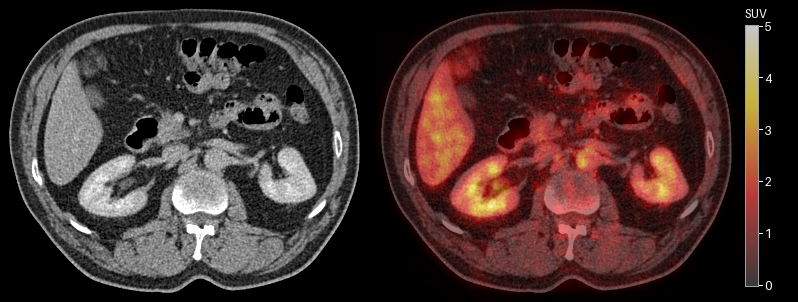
[18F]FDG PET/CT, axial view; CT on the left, PET fused with CT on the right.
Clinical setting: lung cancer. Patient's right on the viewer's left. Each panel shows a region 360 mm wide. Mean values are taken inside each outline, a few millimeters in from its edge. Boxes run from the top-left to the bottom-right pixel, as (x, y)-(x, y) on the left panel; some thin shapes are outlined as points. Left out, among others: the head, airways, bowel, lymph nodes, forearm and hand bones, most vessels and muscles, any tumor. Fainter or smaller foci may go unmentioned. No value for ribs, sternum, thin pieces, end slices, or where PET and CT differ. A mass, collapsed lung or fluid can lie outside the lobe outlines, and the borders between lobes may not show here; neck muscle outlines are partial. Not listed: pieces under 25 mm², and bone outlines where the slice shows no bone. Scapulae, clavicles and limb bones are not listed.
The slice passes through the abdomen.
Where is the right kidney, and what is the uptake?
At (78, 154)-(147, 216); SUVmean 2.6.
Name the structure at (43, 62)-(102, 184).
Liver, SUVmean 2.2.
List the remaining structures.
Pancreas: (155, 113)-(188, 144); SUVmean 1.7
Inferior vena cava: (163, 143)-(188, 161); SUVmean 1.5
Left ribs: (334, 131)-(341, 156) and (309, 200)-(325, 216)
Left kidney: (258, 148)-(316, 202); SUVmean 2.4
Right psoas: (160, 191)-(170, 218)
Right ribs: (32, 157)-(40, 184) and (71, 220)-(90, 232)
Vertebra: outline (177, 189) (188, 202) (195, 205) (213, 208) (225, 202) (224, 210) (217, 213) (205, 210) (182, 212) (172, 201) and outline (188, 225) (197, 226) (200, 230) (205, 226) (213, 226) (213, 235) (206, 233) (202, 237) (199, 245) (199, 253) (201, 254) (199, 259) (194, 258) (197, 236) (193, 232) (188, 232)
Gallbladder: (88, 89)-(102, 105)
Left psoas: (231, 193)-(244, 218)
Left deep back muscles: (205, 231)-(281, 270); SUVmean 0.8
Right deep back muscles: (115, 233)-(191, 273); SUVmean 0.8
Aorta: (205, 148)-(228, 168); SUVmean 2.3